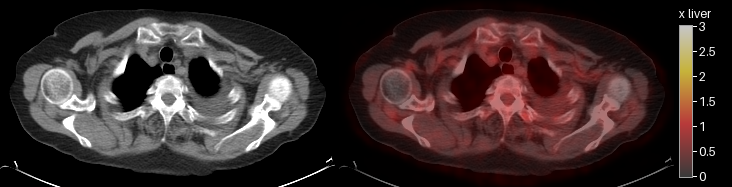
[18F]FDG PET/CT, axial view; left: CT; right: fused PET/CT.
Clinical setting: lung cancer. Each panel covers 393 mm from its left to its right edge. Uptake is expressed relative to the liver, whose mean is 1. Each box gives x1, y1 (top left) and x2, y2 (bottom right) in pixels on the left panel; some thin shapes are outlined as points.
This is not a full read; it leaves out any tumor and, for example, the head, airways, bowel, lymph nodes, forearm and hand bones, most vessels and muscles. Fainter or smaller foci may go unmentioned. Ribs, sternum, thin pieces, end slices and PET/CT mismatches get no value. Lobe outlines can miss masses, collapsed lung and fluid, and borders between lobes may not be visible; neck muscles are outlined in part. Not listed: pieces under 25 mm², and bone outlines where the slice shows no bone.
The slice passes through the thoracic inlet.
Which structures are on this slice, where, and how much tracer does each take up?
Structures:
- Upper lobe of the left lung: x1=189 y1=58 x2=218 y2=95
- Upper lobe of the right lung: x1=114 y1=55 x2=159 y2=108; about 0.3 x liver
- Left paraspinal muscles: x1=170 y1=116 x2=192 y2=140; about 0.4 x liver
- Right paraspinal muscles: x1=139 y1=112 x2=161 y2=138; about 0.3 x liver
- Left clavicle: x1=181 y1=30 x2=203 y2=45; about 0.6 x liver
- Right clavicle: x1=137 y1=28 x2=159 y2=43; about 0.6 x liver
- Left humerus: x1=266 y1=76 x2=291 y2=105; about 0.2 x liver
- Right humerus: x1=41 y1=69 x2=72 y2=106; about 0.2 x liver
- Left scapula: outline 266,95 280,105 268,112 274,127 255,147 247,149 262,134 263,124 259,122 240,130 252,120 251,108 260,104; about 0.5 x liver
- Right scapula: outline 73,94 81,100 89,95 94,99 93,108 76,112 72,122 75,131 89,145 83,144 63,124 74,112 61,106; about 0.5 x liver
- Sternum: x1=151 y1=23 x2=164 y2=34
- Vertebrae (parts of three levels): x1=156 y1=75 x2=180 y2=86 and x1=148 y1=86 x2=184 y2=122 and x1=178 y1=106 x2=191 y2=121 and x1=141 y1=110 x2=151 y2=117
- Right ribs: x1=115 y1=50 x2=128 y2=76 and x1=106 y1=94 x2=117 y2=103 and x1=118 y1=102 x2=150 y2=119
- Left ribs: x1=210 y1=60 x2=221 y2=76 and x1=183 y1=86 x2=186 y2=92 and x1=228 y1=90 x2=237 y2=102 and x1=187 y1=104 x2=203 y2=119 and x1=217 y1=110 x2=234 y2=123 and x1=203 y1=129 x2=213 y2=134